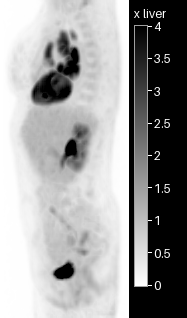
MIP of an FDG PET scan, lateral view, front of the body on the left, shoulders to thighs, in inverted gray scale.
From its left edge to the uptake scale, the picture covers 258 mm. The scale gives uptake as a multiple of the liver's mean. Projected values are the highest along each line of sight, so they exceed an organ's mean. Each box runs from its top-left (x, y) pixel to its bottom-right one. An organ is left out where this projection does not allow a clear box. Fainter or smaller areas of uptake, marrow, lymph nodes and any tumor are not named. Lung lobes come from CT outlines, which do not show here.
From top to bottom:
Heart: (29, 62) to (78, 110); peak above the display maximum of 4 x liver
Liver: (20, 102) to (98, 190); around 1.1 on the scale as projected
Bladder: (51, 259) to (78, 280); peak above the display maximum of 4 x liver
Kidney region: (58, 119) to (93, 178); peak above the display maximum of 4 x liver
An area of increased uptake lies at the level of the chest, covering (42, 29) to (81, 80); peak above the display maximum of 4 x liver. A focus of increased uptake lies at the level of the chest, at (41, 93) to (47, 99); peak above the display maximum of 4 x liver.